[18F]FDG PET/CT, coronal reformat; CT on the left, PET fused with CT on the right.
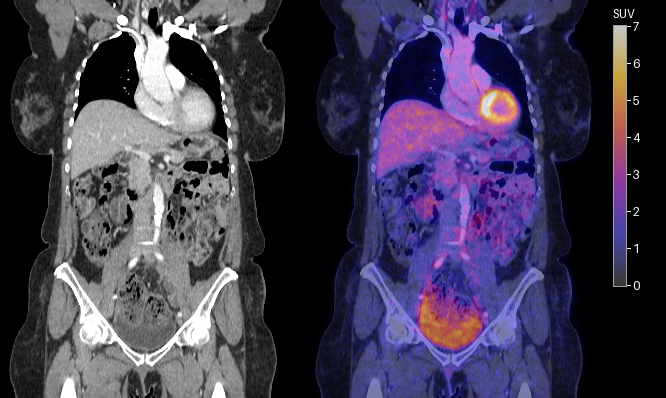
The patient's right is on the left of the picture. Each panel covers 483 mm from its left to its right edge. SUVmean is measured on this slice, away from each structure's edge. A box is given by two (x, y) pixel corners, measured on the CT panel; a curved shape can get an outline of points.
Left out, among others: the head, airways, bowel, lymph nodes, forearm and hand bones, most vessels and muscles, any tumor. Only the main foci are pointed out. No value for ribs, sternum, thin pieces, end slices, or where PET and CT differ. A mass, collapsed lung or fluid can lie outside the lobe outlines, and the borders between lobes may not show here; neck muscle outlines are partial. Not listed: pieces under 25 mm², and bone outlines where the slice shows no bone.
The plane lies in the middle of the trunk.
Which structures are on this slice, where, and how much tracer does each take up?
| Structure | Location | Uptake |
|---|---|---|
| urinary bladder | (114, 317)-(174, 350) | peak SUV 5.5 in this picture |
| gallbladder | (110, 156)-(116, 162) | - |
| liver | (71, 99)-(181, 179) | SUVmean 2.9 |
| left lower lobe | (216, 133)-(226, 140) | - |
| right lower lobe | (75, 103)-(84, 117) | - |
| right middle lobe | (78, 79)-(137, 108) | SUVmean 0.7, well below the liver |
| left upper lobe | outline (172, 34) (177, 34) (180, 38) (196, 43) (212, 64) (218, 81) (219, 104) (225, 124) (225, 132) (214, 132) (213, 130) (216, 116) (218, 115) (218, 107) (214, 99) (201, 85) (183, 74) (172, 63) (169, 57) (169, 49) (171, 48) (169, 46) (169, 38) | SUVmean 0.6, well below the liver |
| right upper lobe | (80, 34)-(137, 82) | SUVmean 0.6, well below the liver |
| pancreas | (124, 158)-(148, 183) and outline (162, 146) (181, 152) (184, 159) (176, 164) (175, 162) (171, 162) (171, 156) (168, 153) (164, 153) (163, 151) (150, 153) (150, 150) (161, 148) | SUVmean 2.3, below the liver |
| stomach | (181, 135)-(214, 159) | SUVmean 1.7, below the liver |
| right thyroid lobe | (141, 2)-(147, 18) | - |
| myocardium | (171, 86)-(215, 132) | SUVmean 5.8, well above the liver |
| right atrium | (132, 84)-(159, 121) | SUVmean 2.1, below the liver |
| left ventricle | (185, 94)-(210, 127) | SUVmean 4.0, above the liver |
| right ventricle | (155, 105)-(178, 130) | SUVmean 2.4, below the liver |
| aorta | (141, 43)-(171, 102) and (153, 182)-(163, 224) | SUVmean 2.4, below the liver |
| left common iliac artery | (153, 229)-(158, 241) | - |
| left iliac artery | (155, 252)-(163, 260) | - |
| left external iliac artery | (177, 312)-(181, 316) | - |
| right iliac artery | (128, 257)-(137, 267) and (112, 295)-(116, 297) | - |
| left iliac vein | (144, 252)-(158, 266) | - |
| left external iliac or femoral vein | (176, 315)-(181, 324) | - |
| right iliac vein | (129, 246)-(138, 256) and (109, 300)-(113, 314) | - |
| portal and splenic vein | (124, 146)-(149, 160) and (163, 156)-(170, 162) | SUVmean 1.9, below the liver |
| main pulmonary artery | (164, 66)-(184, 91) | SUVmean 2.4, below the liver |
| left gluteus medius | (226, 283)-(240, 328) | SUVmean 0.8 |
| right gluteus medius | (47, 282)-(64, 328) | SUVmean 0.8 |
| left gluteus minimus | (214, 287)-(227, 331) | SUVmean 0.9 |
| right gluteus minimus | (63, 282)-(76, 328) | SUVmean 0.9 |
| left iliopsoas | outline (171, 240) (177, 242) (182, 252) (188, 279) (192, 287) (216, 270) (219, 270) (215, 282) (196, 304) (193, 313) (185, 318) (167, 273) (166, 253) (168, 242) and (199, 338)-(215, 367) | SUVmean 1.2 |
| right iliopsoas | outline (126, 238) (128, 247) (122, 267) (121, 279) (116, 283) (110, 295) (108, 311) (103, 316) (77, 281) (75, 270) (87, 282) (100, 282) (101, 272) (108, 258) (108, 253) (119, 246) and (77, 347)-(88, 363) | SUVmean 1.1 |
| left ilium, acetabulum and pubic bone | outline (225, 267) (231, 268) (237, 277) (224, 282) (218, 289) (209, 310) (209, 324) (206, 326) (201, 324) (192, 329) (192, 343) (173, 343) (165, 354) (152, 365) (148, 365) (145, 361) (146, 355) (167, 344) (183, 323) (195, 313) (199, 304) | SUVmean 1.2 |
| right hip bone | outline (61, 263) (67, 263) (88, 299) (98, 313) (104, 317) (122, 343) (127, 345) (134, 353) (142, 355) (142, 363) (136, 365) (134, 360) (125, 354) (118, 343) (101, 343) (99, 330) (92, 324) (81, 322) (80, 304) (71, 285) (54, 275) (54, 270) | SUVmean 1.2 |
| left clavicle | (175, 17)-(183, 25) | - |
| right clavicle | (117, 15)-(126, 25) | - |
| left femur | (192, 327)-(208, 344) and (211, 381)-(224, 397) | SUVmean 0.8 |
| right femur | (79, 323)-(100, 344) and (61, 377)-(75, 397) | SUVmean 0.8 |
| vertebra | (143, 242)-(151, 243) | - |
| right ribs | (109, 32)-(121, 38) and (93, 43)-(97, 50) and (82, 58)-(86, 67) and (76, 73)-(80, 80) and (75, 90)-(78, 97) and (73, 103)-(76, 110) and (70, 118)-(72, 127) and (67, 139)-(70, 147) and (65, 165)-(67, 172) and (66, 186)-(69, 194) | - |
| left ribs | (178, 30)-(191, 38) and (202, 45)-(205, 52) and (213, 62)-(217, 68) and (218, 75)-(222, 83) and (221, 92)-(224, 98) and (222, 105)-(226, 112) and (225, 118)-(229, 127) and (228, 139)-(231, 147) and (230, 165)-(233, 172) and (230, 186)-(233, 194) | - |
Increased uptake in or close to the urinary bladder lies at (114, 297)-(173, 346); peak SUV 5.5 in this picture.